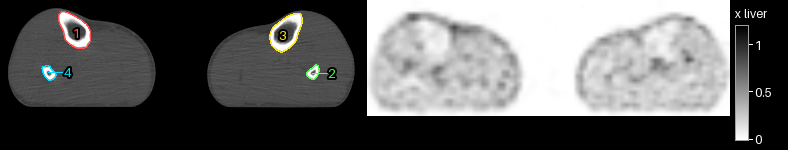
PET/CT with FDG, axial view (bone window); CT on the left, PET in inverted gray scale on the right.
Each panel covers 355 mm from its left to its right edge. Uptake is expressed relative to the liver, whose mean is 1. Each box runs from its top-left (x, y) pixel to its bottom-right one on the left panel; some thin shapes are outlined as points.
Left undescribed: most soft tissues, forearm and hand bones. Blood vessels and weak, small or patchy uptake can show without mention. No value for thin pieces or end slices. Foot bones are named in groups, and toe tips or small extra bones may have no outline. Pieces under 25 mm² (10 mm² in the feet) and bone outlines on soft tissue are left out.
The slice passes through the lower legs.
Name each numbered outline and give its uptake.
1: right tibia, mean uptake 0.3 times the liver's
2: left fibula
3: left tibia, mean uptake 0.2 times the liver's
4: right fibula